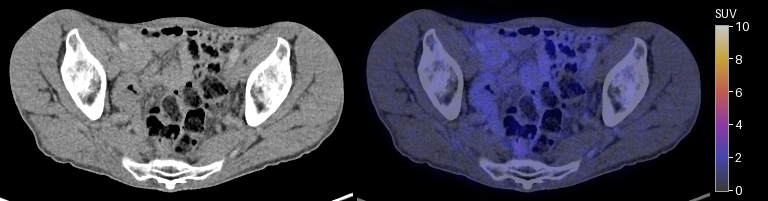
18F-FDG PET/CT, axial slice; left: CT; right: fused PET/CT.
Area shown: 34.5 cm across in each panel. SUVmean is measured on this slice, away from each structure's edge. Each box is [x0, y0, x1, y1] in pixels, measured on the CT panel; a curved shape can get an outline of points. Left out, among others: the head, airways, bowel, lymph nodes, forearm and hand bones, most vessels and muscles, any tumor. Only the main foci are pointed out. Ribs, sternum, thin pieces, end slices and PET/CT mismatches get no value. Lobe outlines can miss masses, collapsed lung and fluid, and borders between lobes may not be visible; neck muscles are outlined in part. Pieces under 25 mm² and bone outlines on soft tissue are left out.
Pelvis.
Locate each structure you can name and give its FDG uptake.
| Structure | Location | Uptake |
|---|---|---|
| left external iliac artery | [230, 48, 238, 61] | - |
| right external iliac artery | [119, 42, 128, 50] | - |
| left external iliac vein | [224, 60, 237, 85] | - |
| right external iliac vein | [121, 52, 131, 70] | - |
| left gluteus maximus | outline 312,125 319,125 322,133 309,144 267,157 235,173 221,174 224,166 266,138 282,137 | mean SUV 0.6 |
| right gluteus maximus | outline 32,115 52,118 85,135 114,157 129,172 131,181 123,181 100,165 56,150 36,130 | mean SUV 0.5 |
| left gluteus medius | outline 310,40 320,43 334,63 339,83 339,99 334,111 325,121 267,133 270,126 303,101 315,84 315,66 306,50 | mean SUV 0.7 |
| right gluteus medius | [13, 29, 55, 113] | mean SUV 0.6 |
| left gluteus minimus | outline 300,38 305,42 308,57 308,82 294,105 282,116 275,117 273,115 283,104 295,79 295,43 | mean SUV 0.6 |
| right gluteus minimus | outline 50,26 55,26 58,31 55,51 58,76 75,108 56,96 39,64 42,38 | mean SUV 0.6 |
| left iliopsoas muscle | [238, 25, 289, 74] | mean SUV 0.7 |
| right iliopsoas muscle | [67, 15, 118, 71] | mean SUV 0.8 |
| left iliac bone | [246, 38, 291, 125] | mean SUV 1.0 |
| right iliac bone | [61, 29, 105, 119] | mean SUV 0.9 |
| sacrum | [123, 158, 222, 188] | mean SUV 0.8 |